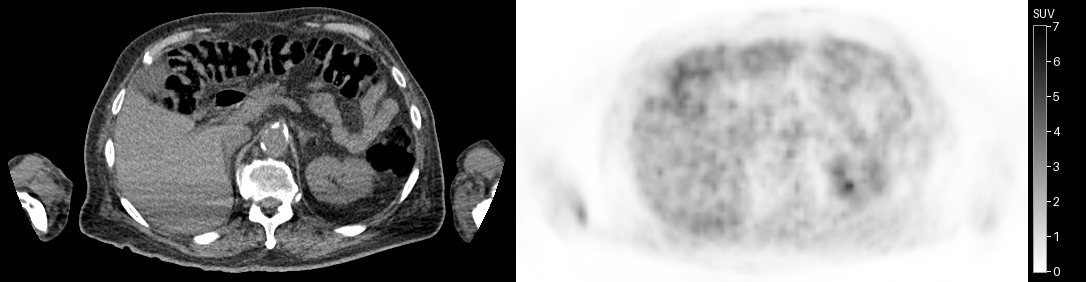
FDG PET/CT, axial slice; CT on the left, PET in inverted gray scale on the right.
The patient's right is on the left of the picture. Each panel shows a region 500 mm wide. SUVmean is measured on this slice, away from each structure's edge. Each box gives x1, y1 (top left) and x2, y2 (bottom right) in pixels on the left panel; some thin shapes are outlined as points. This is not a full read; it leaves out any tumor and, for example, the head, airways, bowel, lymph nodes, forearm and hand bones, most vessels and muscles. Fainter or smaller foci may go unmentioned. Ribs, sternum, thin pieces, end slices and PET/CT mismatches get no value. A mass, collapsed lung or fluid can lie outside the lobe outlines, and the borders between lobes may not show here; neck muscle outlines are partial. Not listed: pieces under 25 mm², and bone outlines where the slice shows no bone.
Abdominal level.
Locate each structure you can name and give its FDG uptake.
The left adrenal gland is at x1=298 y1=128 x2=317 y2=144. Right adrenal gland at x1=224 y1=150 x2=233 y2=174. The gallbladder is at x1=137 y1=68 x2=163 y2=94, SUVmean 2.1. The left kidney is at x1=306 y1=156 x2=374 y2=203, SUVmean 2.5. Liver x1=114 y1=90 x2=233 y2=232: SUVmean 2.0. Pancreas, x1=243 y1=84 x2=285 y2=106, SUVmean 1.2. Aorta, x1=260 y1=124 x2=288 y2=154, SUVmean 2.0. Inferior vena cava x1=221 y1=125 x2=251 y2=152: SUVmean 2.0. Portal and splenic vein: x1=232 y1=98 x2=296 y2=118. Left deep back muscles x1=277 y1=222 x2=334 y2=254: SUVmean 1.1. Right deep back muscles x1=214 y1=225 x2=263 y2=251: SUVmean 1.2. Left humerus at x1=472 y1=202 x2=488 y2=226. Right humerus, x1=17 y1=192 x2=46 y2=230, SUVmean 0.6. Vertebrae (parts of two levels), x1=245 y1=159 x2=296 y2=215 and x1=251 y1=204 x2=260 y2=212 and outline 251,213 260,213 269,219 280,213 290,215 290,218 274,227 273,246 269,247 266,244 268,240 266,228 259,221 251,220 249,218, SUVmean 1.3. Right ribs at x1=112 y1=88 x2=123 y2=112 and x1=106 y1=139 x2=113 y2=164 and x1=121 y1=198 x2=146 y2=224 and x1=194 y1=233 x2=218 y2=243. Left ribs: x1=392 y1=67 x2=404 y2=86 and x1=411 y1=105 x2=419 y2=126 and x1=401 y1=168 x2=417 y2=200 and x1=337 y1=225 x2=365 y2=235.
Increased uptake in or close to the left kidney lies at x1=328 y1=182 x2=336 y2=190; peak SUV 5.2 in this picture.
There is increased uptake at x1=163 y1=69 x2=169 y2=79 (peak SUV 4.3 in this picture).